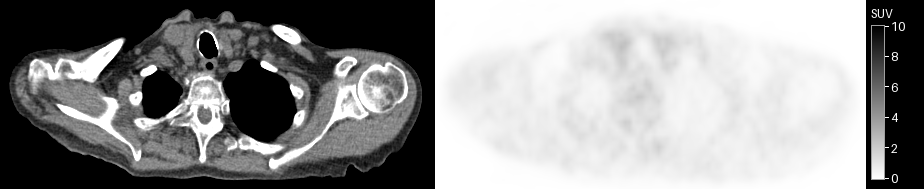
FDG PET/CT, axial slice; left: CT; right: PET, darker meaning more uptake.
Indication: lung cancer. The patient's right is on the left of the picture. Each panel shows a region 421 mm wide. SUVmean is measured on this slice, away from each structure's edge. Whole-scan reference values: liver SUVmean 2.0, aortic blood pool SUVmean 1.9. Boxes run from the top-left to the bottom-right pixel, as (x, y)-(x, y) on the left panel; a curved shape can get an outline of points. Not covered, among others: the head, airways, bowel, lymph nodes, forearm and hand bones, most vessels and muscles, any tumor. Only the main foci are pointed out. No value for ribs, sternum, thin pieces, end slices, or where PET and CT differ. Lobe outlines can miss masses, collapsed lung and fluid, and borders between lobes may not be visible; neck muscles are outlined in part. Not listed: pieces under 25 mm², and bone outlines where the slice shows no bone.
Level of the thoracic inlet.
Outlined structures:
Left upper lobe: (225, 60)-(295, 139); SUVmean 0.5, well below the liver
Right upper lobe: (143, 72)-(181, 116); SUVmean 0.5, well below the liver
Left thyroid lobe: (207, 27)-(223, 49)
Right thyroid lobe: (189, 26)-(202, 37)
Left deep back muscles: (208, 135)-(230, 161); SUVmean 1.3
Right deep back muscles: (166, 128)-(196, 157); SUVmean 1.0
Left clavicle: (271, 25)-(299, 43); SUVmean 0.5
Right clavicle: (55, 38)-(123, 80); SUVmean 0.5
Left humerus: (357, 63)-(407, 112); SUVmean 0.3
Left scapula: outline (349, 84) (355, 85) (367, 115) (360, 120) (346, 118) (334, 122) (308, 149) (273, 169) (269, 162) (271, 158) (279, 159) (322, 133) (333, 114) (339, 89) and (336, 56)-(356, 76); SUVmean 0.7
Right scapula: outline (106, 97) (117, 100) (118, 104) (111, 116) (114, 117) (112, 128) (139, 152) (138, 160) (127, 144) (59, 107) (68, 106) (96, 116) (106, 109) (106, 103) (101, 99) and (29, 60)-(56, 92); SUVmean 0.8
Vertebrae (parts of three levels): (188, 77)-(224, 104) and outline (191, 106) (196, 106) (196, 117) (202, 125) (207, 125) (212, 119) (211, 106) (218, 106) (222, 120) (222, 127) (205, 143) (202, 162) (199, 137) (194, 129) (190, 125) (172, 125) (175, 118) (187, 114) and (225, 138)-(236, 148); SUVmean 1.5
Right ribs: (142, 66)-(156, 76) and (131, 92)-(141, 104) and outline (185, 99) (187, 100) (185, 110) (166, 117) (158, 124) (152, 125) (151, 128) (140, 127) (135, 122) (139, 118) (153, 118) (154, 120) (165, 117)
Left ribs: (260, 62)-(276, 71) and (289, 85)-(302, 97) and (221, 100)-(228, 111) and (292, 111)-(304, 125) and (237, 138)-(281, 153)